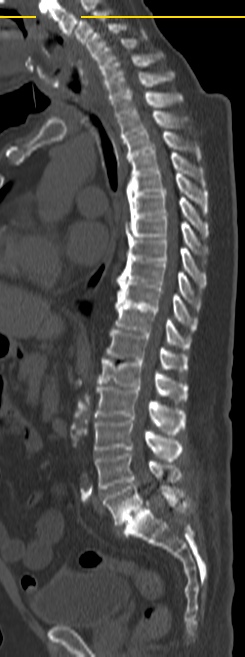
The yellow line on this side view shows where the following axial slice lies.
The line runs through the body of C2.
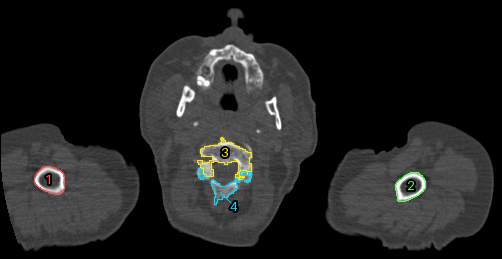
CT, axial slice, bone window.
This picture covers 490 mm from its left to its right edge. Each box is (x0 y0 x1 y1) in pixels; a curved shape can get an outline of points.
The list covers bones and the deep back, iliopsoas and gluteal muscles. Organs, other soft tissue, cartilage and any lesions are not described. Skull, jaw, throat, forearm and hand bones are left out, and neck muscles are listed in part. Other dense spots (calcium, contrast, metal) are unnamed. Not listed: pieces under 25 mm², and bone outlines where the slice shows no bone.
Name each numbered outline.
1: right humerus
2: left humerus
3: C2 vertebra
4: C3 vertebra